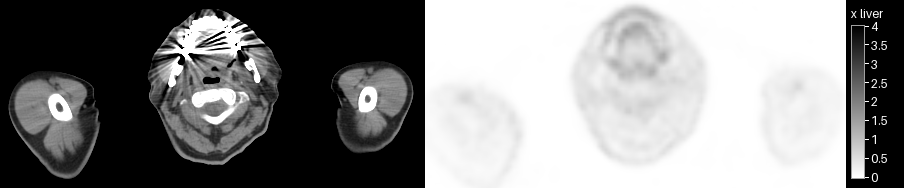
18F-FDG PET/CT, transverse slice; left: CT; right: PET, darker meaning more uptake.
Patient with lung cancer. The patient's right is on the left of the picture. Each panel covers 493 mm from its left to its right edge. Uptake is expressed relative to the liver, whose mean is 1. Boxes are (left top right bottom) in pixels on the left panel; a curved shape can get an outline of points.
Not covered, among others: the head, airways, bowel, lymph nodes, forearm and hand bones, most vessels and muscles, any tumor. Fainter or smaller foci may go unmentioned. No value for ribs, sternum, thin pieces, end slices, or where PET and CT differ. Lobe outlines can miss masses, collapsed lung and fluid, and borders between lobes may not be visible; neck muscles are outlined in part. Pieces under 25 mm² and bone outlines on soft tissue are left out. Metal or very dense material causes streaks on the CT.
Level of the upper cervical spine.
| Structure | Location | Uptake |
|---|---|---|
| left humerus | (358 87 376 111) | about 0.3 x liver |
| right humerus | (49 94 71 120) | about 0.3 x liver |
| cervical vertebrae (parts of two levels) | (220 89 235 104) and (206 90 219 101) and (192 92 205 106) and (239 92 248 101) and (204 110 231 124) | - |